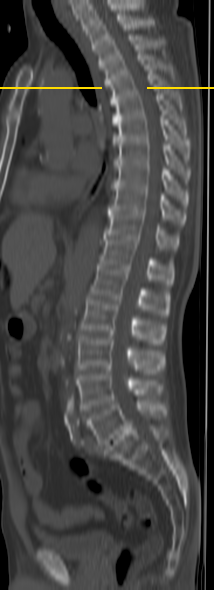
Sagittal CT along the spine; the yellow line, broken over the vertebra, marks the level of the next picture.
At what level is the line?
The line runs through the body of T5.
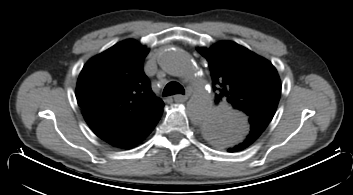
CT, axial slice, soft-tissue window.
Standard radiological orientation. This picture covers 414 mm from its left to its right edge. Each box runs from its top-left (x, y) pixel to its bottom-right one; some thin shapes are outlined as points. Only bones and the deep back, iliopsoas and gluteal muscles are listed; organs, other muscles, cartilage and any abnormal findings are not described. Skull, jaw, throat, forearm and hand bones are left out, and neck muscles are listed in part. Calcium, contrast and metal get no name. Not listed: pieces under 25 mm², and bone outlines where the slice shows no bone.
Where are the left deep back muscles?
At (178, 149) to (205, 169).
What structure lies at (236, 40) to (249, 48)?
Left 2nd rib.
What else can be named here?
Part of T6: (148, 150) to (156, 155) and (161, 137) to (168, 142) and (180, 139) to (187, 143)
Right 3rd rib: (73, 62) to (82, 75)
Sternum: (154, 27) to (202, 44)
Right scapula: outline (45, 110) (50, 110) (54, 114) (58, 130) (69, 142) (76, 146) (84, 148) (98, 158) (104, 160) (94, 162) (85, 150) (69, 144) (56, 130) (53, 120) (43, 117) (39, 114) (41, 111)
Left 6th rib: outline (190, 132) (196, 141) (212, 152) (239, 153) (258, 147) (243, 160) (207, 158) (187, 137)
Left 5th rib: (271, 109) to (281, 129)
Right deep back muscles: (144, 149) to (170, 168)
Left 3rd rib: (272, 59) to (283, 69)
Left scapula: outline (305, 109) (313, 111) (313, 114) (305, 119) (299, 129) (283, 144) (274, 147) (266, 155) (263, 163) (252, 165) (253, 161) (262, 159) (272, 146) (283, 142) (298, 128) (302, 111)
Left 4th rib: (282, 79) to (289, 94)
Right 6th rib: outline (157, 127) (159, 129) (157, 140) (140, 157) (115, 157) (118, 153) (133, 150) (146, 143) (154, 136)
Right 4th rib: (68, 90) to (76, 110)
Right 5th rib: (81, 124) to (96, 143)
Right 2nd rib: (101, 40) to (115, 51)
T5 vertebra: (161, 110) to (188, 134) and (158, 140) to (188, 160)